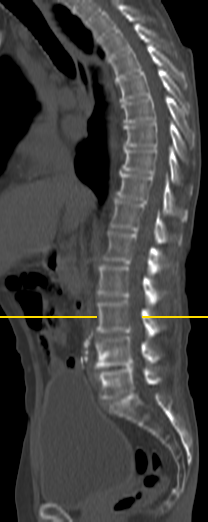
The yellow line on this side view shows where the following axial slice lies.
The line crosses the L3 vertebral body.
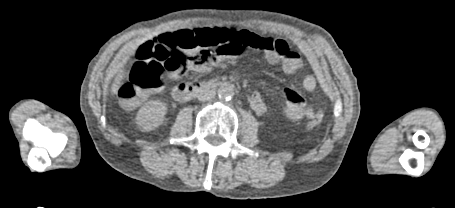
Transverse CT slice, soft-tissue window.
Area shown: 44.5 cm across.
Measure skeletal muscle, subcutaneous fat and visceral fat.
Skeletal muscle: 131 cm², mean density 21 HU
Subcutaneous fat: 78 cm²
Visceral fat: 91 cm²